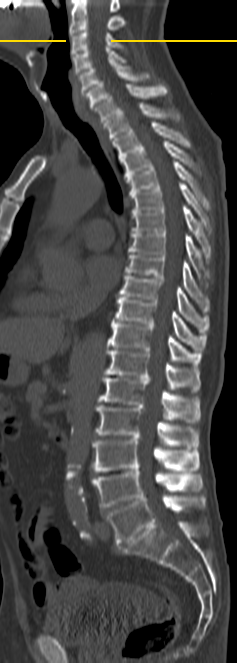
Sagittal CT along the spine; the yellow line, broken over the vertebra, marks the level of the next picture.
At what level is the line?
The line runs through the body of C3.
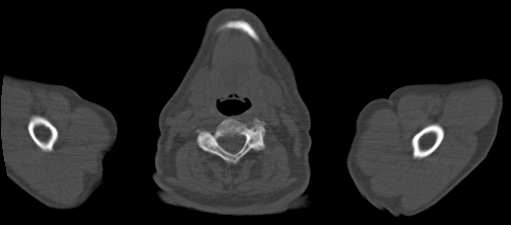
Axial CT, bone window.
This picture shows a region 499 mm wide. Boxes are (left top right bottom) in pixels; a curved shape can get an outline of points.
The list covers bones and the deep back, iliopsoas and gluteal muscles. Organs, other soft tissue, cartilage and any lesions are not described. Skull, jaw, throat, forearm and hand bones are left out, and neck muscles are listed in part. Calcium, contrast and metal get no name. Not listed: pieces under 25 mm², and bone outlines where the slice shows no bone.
C3 vertebra: (200 119 263 163). The part of C4 is at (197 130 211 143). The left humerus is at (411 124 444 158). Right humerus: (28 116 58 151).